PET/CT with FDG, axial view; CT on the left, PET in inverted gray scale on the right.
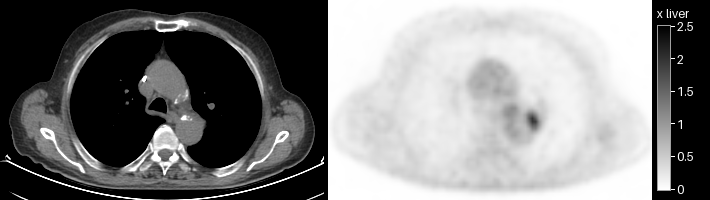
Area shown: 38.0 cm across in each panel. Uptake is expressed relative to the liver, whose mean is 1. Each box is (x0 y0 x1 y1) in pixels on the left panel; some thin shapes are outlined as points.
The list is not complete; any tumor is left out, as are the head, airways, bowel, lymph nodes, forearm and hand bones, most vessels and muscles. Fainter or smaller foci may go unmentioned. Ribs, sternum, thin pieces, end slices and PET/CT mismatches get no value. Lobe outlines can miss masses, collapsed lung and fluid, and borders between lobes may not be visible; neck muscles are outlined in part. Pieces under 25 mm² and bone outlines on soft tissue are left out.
Thoracic level.
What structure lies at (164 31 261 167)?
Left upper lobe, mean uptake 0.2 times the liver's.
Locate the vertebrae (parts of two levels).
At (153 127 178 149) and (150 147 159 160) and (170 153 177 160) and (159 160 175 173) and (140 161 150 169).
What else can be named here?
Left lower lobe: (187 149 194 158)
Right upper lobe: (71 31 163 166); mean uptake 0.2 times the liver's
Right deep back muscles: (136 165 160 179)
Left ribs: outline 232,44 239,48 252,62 260,78 262,95 257,81 245,59 and (179 146 190 162) and (213 161 240 176)
Left scapula: (248 131 288 169)
Aorta: (149 60 185 99) and (176 118 203 144); mean uptake 0.8 times the liver's
Right scapula: outline 42,128 47,128 53,132 59,149 69,159 80,164 83,171 59,152 54,142 42,134
Right ribs: outline 102,39 85,60 68,91 70,78 78,62 93,45 and outline 78,142 100,163 100,169 93,167 83,158 75,145 and outline 150,144 150,153 137,168 131,171 124,171 124,167 138,158
Sternum: (155 20 181 31)
Left deep back muscles: (168 166 193 180); mean uptake 0.4 times the liver's
Focal uptake in the left lung field, in or next to the left upper lobe, at (201 114 209 126): peak uptake 2.0 times the liver's mean.